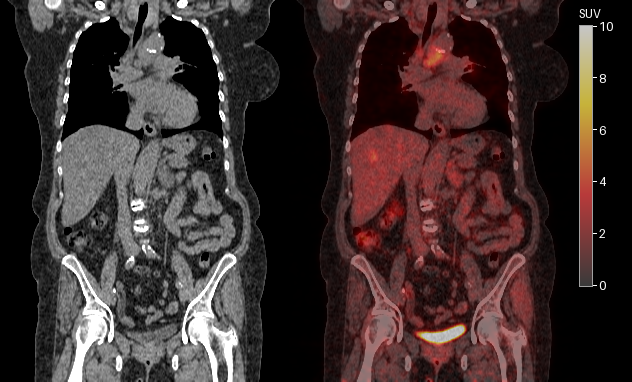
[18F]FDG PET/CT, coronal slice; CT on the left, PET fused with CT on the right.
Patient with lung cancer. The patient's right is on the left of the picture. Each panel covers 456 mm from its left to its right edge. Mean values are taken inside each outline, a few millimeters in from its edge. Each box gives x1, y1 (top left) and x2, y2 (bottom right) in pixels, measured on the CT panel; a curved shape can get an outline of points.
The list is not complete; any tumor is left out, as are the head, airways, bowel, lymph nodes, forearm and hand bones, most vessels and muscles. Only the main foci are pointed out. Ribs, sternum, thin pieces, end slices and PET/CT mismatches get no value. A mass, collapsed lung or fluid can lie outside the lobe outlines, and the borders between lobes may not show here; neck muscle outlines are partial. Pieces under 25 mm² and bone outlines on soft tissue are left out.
The plane lies in the middle of the trunk.
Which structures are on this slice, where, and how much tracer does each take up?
On this slice:
- Left adrenal gland: x1=156 y1=159 x2=171 y2=183; SUVmean 2.6, similar to the liver
- Urinary bladder: x1=126 y1=324 x2=175 y2=344; peak above SUV 10, the top of the scale
- Liver: x1=60 y1=124 x2=125 y2=226 and x1=134 y1=140 x2=139 y2=151; SUVmean 2.3
- Left lower lobe: x1=184 y1=120 x2=221 y2=136 and x1=162 y1=129 x2=181 y2=136
- Right lower lobe: x1=62 y1=90 x2=127 y2=138 and x1=134 y1=129 x2=142 y2=136; SUVmean 0.5, well below the liver
- Right middle lobe: x1=69 y1=79 x2=123 y2=100; SUVmean 0.7, well below the liver
- Left upper lobe: x1=159 y1=17 x2=221 y2=124; SUVmean 0.6, well below the liver
- Right upper lobe: x1=70 y1=19 x2=127 y2=81; SUVmean 0.6, well below the liver
- Pancreas: x1=168 y1=154 x2=188 y2=168; SUVmean 1.6, below the liver
- Stomach: x1=164 y1=133 x2=195 y2=154; SUVmean 1.0, below the liver
- Left thyroid lobe: x1=144 y1=0 x2=153 y2=25
- Right thyroid lobe: x1=128 y1=0 x2=137 y2=20; SUVmean 1.6, below the liver
- Myocardium: x1=162 y1=90 x2=197 y2=126; SUVmean 1.3, below the liver
- Left atrium: x1=130 y1=79 x2=171 y2=111; SUVmean 1.8, below the liver
- Right atrium: x1=134 y1=107 x2=139 y2=113
- Left ventricle: x1=166 y1=95 x2=186 y2=119; SUVmean 1.9, below the liver
- Aorta: x1=133 y1=140 x2=158 y2=196 and x1=144 y1=36 x2=164 y2=50; SUVmean 1.9, below the liver
- Left common iliac artery: x1=142 y1=243 x2=158 y2=257; SUVmean 2.1, similar to the liver
- Left iliac artery: x1=175 y1=281 x2=181 y2=289
- Right iliac artery: x1=124 y1=255 x2=134 y2=269 and x1=111 y1=288 x2=114 y2=293
- Left external iliac vein: x1=178 y1=290 x2=185 y2=300
- Left common iliac vein: x1=133 y1=245 x2=139 y2=254
- Right common iliac vein: x1=124 y1=247 x2=132 y2=256
- Right iliac vein: x1=110 y1=296 x2=115 y2=304
- Inferior vena cava: x1=114 y1=133 x2=137 y2=241 and x1=126 y1=109 x2=142 y2=130; SUVmean 1.7, below the liver
- Pulmonary artery: x1=117 y1=67 x2=141 y2=81 and x1=153 y1=56 x2=169 y2=68; SUVmean 1.7, below the liver
- Left gluteus medius: x1=222 y1=266 x2=241 y2=321; SUVmean 1.9
- Right gluteus medius: x1=57 y1=279 x2=71 y2=317; SUVmean 1.1
- Left gluteus minimus: x1=213 y1=279 x2=225 y2=325; SUVmean 1.1
- Right gluteus minimus: x1=68 y1=272 x2=82 y2=319; SUVmean 0.9
- Left iliopsoas: outline 173,253 177,253 183,258 194,283 203,277 218,260 210,280 193,299 187,299 184,295 182,283 173,267; SUVmean 1.1
- Right iliopsoas: x1=82 y1=257 x2=114 y2=302; SUVmean 1.0
- Left ilium and acetabulum: outline 225,253 233,255 235,263 222,273 214,286 214,291 209,301 213,317 211,319 203,319 202,317 196,319 186,331 186,344 184,344 182,342 182,322 184,321 187,307 190,301 194,300 211,280; SUVmean 1.4
- Left inferior pubic (ischiopubic) ramus and ischium: x1=171 y1=356 x2=177 y2=370
- Left acetabulum: x1=189 y1=335 x2=194 y2=342
- Right ilium and acetabulum: outline 65,255 73,255 75,257 92,291 108,307 113,318 113,338 109,342 107,340 109,330 106,330 104,324 99,319 85,317 82,314 86,306 86,298 76,273 62,263 62,258; SUVmean 1.4
- Right inferior pubic (ischiopubic) ramus and ischium: x1=116 y1=356 x2=120 y2=370
- Left clavicle: x1=177 y1=0 x2=186 y2=8
- Right clavicle: x1=95 y1=2 x2=103 y2=10
- Left femur: x1=188 y1=316 x2=236 y2=381; SUVmean 1.2
- Right femur: x1=68 y1=315 x2=106 y2=381; SUVmean 1.1
- Right humerus: x1=45 y1=0 x2=60 y2=8
- Vertebrae (parts of three levels): x1=132 y1=200 x2=141 y2=203 and x1=131 y1=202 x2=133 y2=205 and x1=132 y1=204 x2=142 y2=209 and x1=135 y1=219 x2=143 y2=222 and x1=134 y1=227 x2=147 y2=229
- Right ribs: x1=100 y1=17 x2=108 y2=21 and x1=85 y1=22 x2=91 y2=27 and x1=76 y1=30 x2=80 y2=38 and x1=70 y1=45 x2=73 y2=51 and x1=67 y1=60 x2=71 y2=66 and x1=64 y1=77 x2=69 y2=85 and x1=63 y1=94 x2=67 y2=102 and x1=60 y1=114 x2=64 y2=124 and x1=57 y1=140 x2=59 y2=151 and x1=58 y1=167 x2=61 y2=173
- Left ribs: x1=172 y1=15 x2=180 y2=20 and x1=191 y1=21 x2=197 y2=25 and x1=201 y1=28 x2=207 y2=33 and x1=207 y1=41 x2=212 y2=48 and x1=213 y1=54 x2=217 y2=63 and x1=217 y1=71 x2=222 y2=80 and x1=218 y1=92 x2=223 y2=100 and x1=219 y1=110 x2=224 y2=121 and x1=223 y1=137 x2=227 y2=147 and x1=225 y1=161 x2=228 y2=169
A focus of increased uptake lies in the chest, near the midline, next to the aorta and the pulmonary artery, at x1=134 y1=51 x2=153 y2=66; peak SUV 5.3 in this picture. There is a focus of increased uptake in the chest, right of the midline (peak SUV 3.3 in this picture), at x1=128 y1=49 x2=132 y2=55.
There is increased uptake outside the named organs at x1=72 y1=236 x2=77 y2=239 (peak SUV 4.2 in this picture).